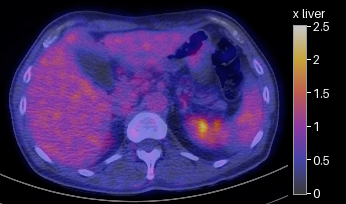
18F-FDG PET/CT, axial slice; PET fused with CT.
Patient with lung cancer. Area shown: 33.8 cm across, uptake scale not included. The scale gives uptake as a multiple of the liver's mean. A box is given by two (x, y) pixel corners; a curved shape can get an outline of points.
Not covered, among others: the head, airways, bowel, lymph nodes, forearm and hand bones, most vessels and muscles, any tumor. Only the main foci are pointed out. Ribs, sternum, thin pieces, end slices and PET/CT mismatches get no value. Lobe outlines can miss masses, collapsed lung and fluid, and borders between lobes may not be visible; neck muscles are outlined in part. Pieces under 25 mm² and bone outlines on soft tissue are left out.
Abdomen.
Left adrenal gland at (180, 98)-(188, 113). The right adrenal gland is at (112, 116)-(123, 123). Gallbladder at (76, 51)-(110, 81). The left kidney is at (188, 120)-(211, 146). Liver (26, 28)-(194, 166): mean uptake on this slice 1.0 times the whole liver's mean. Pancreas: (217, 101)-(225, 107). Spleen (216, 74)-(262, 152): mean uptake 1.0 times the liver's. Stomach (156, 29)-(211, 83): mean uptake 0.6 times the liver's. Aorta, (145, 92)-(167, 111), mean uptake 0.9 times the liver's. Inferior vena cava, (111, 96)-(134, 115), mean uptake 0.8 times the liver's. The portal and splenic vein is at (115, 80)-(129, 88). Left deep back muscles, (156, 154)-(208, 181), mean uptake 0.4 times the liver's. Right deep back muscles, (97, 158)-(145, 184), mean uptake 0.4 times the liver's. Vertebra: (127, 113)-(166, 141) and (138, 150)-(159, 178). The right ribs are at (24, 66)-(30, 82) and (20, 97)-(25, 113) and (35, 147)-(50, 161) and (105, 155)-(119, 163) and (78, 170)-(92, 175). The left ribs are at (254, 60)-(262, 73) and (263, 87)-(268, 101) and (252, 131)-(262, 146) and (182, 153)-(197, 160) and (213, 160)-(227, 166).
On PET there is increased uptake at (201, 123)-(205, 130), in or next to the left kidney (peak uptake 2.2 times the liver's mean).